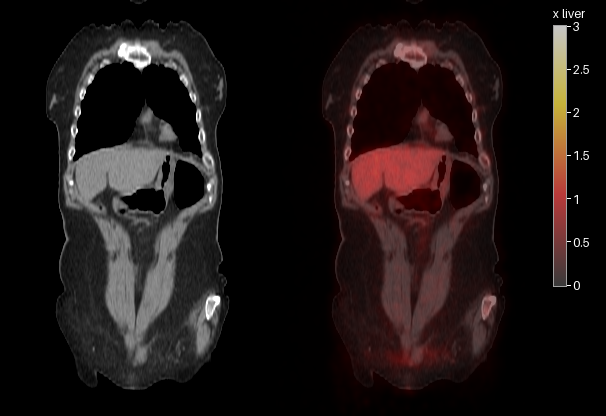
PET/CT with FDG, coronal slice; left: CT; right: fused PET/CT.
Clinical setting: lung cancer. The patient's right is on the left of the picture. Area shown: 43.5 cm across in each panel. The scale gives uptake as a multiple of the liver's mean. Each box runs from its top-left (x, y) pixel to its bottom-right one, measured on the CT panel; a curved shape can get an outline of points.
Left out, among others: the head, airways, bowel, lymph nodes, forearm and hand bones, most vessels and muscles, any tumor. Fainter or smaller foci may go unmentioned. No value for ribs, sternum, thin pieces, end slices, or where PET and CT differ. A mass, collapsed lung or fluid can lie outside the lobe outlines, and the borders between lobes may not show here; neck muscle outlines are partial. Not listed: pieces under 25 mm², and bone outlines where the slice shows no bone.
The plane lies in the front part of the trunk.
Liver, (76, 147) to (166, 199), mean uptake on this slice 0.9 times the whole liver's mean. Middle lobe of the right lung, (76, 103) to (140, 155), about 0.2 x liver. The upper lobe of the left lung is at (142, 66) to (198, 152), about 0.2 x liver. Upper lobe of the right lung, (82, 63) to (143, 105), about 0.2 x liver. The stomach with its contents is at (115, 156) to (175, 215), about 0.4 x liver. Heart muscle at (164, 125) to (175, 140). Right ventricle at (144, 113) to (151, 121) and (159, 128) to (165, 137). Left iliopsoas muscle at (198, 325) to (201, 337). Left iliac bone (205, 297) to (219, 318): about 0.4 x liver. The sternum is at (120, 44) to (150, 68). The right ribs are at (101, 59) to (107, 68) and (88, 75) to (93, 83) and (80, 91) to (85, 99) and (76, 106) to (80, 115) and (71, 125) to (77, 137) and (69, 150) to (75, 159). The left ribs are at (180, 75) to (187, 83) and (190, 94) to (195, 102) and (196, 113) to (200, 121) and (199, 131) to (204, 143) and (205, 153) to (212, 165).